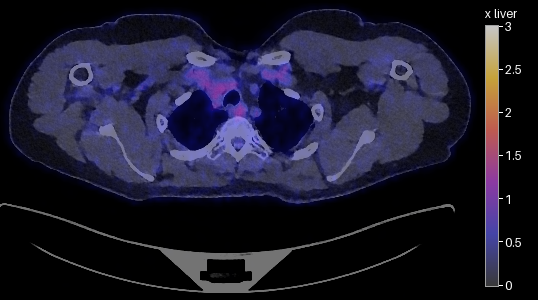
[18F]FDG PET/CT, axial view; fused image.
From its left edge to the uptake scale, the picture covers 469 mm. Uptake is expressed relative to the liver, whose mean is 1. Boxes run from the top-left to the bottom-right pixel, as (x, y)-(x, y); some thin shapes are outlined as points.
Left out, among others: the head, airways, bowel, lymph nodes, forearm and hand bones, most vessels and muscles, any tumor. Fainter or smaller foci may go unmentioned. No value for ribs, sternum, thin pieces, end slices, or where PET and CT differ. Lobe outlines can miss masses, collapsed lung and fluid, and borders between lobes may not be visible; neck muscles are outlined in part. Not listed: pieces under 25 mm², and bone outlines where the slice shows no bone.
Lower neck and top of the chest.
[{"structure": "left upper lobe", "location": "(255, 83)-(314, 150)", "uptake": "mean uptake 0.2 times the liver's"}, {"structure": "right upper lobe", "location": "(166, 91)-(227, 150)", "uptake": "mean uptake 0.2 times the liver's"}, {"structure": "left deep back muscles", "location": "(242, 155)-(273, 174)", "uptake": "mean uptake 0.4 times the liver's"}, {"structure": "right deep back muscles", "location": "(202, 154)-(233, 176)", "uptake": "mean uptake 0.4 times the liver's"}, {"structure": "left clavicle", "location": "(258, 51)-(290, 65)"}, {"structure": "right clavicle", "location": "(186, 51)-(219, 65)"}, {"structure": "left humerus", "location": "(391, 60)-(413, 79)", "uptake": "mean uptake 0.2 times the liver's"}, {"structure": "right humerus", "location": "(68, 63)-(92, 85)", "uptake": "mean uptake 0.2 times the liver's"}, {"structure": "left scapula", "location": "outline (364, 131) (373, 132) (373, 141) (370, 144) (363, 145) (342, 174) (331, 181) (329, 177) (337, 174) (348, 164)"}, {"structure": "right scapula", "location": "outline (108, 123) (115, 129) (128, 161) (143, 174) (150, 175) (152, 177) (150, 181) (129, 167) (120, 146) (112, 138) (103, 138) (100, 134) (100, 126)"}, {"structure": "vertebrae (parts of two levels)", "location": "(222, 117)-(252, 136) and (208, 135)-(267, 160)", "uptake": "mean uptake 0.5 times the liver's"}, {"structure": "right ribs", "location": "(176, 92)-(190, 105) and (156, 114)-(167, 132) and outline (219, 131) (222, 133) (222, 138) (203, 156) (178, 159) (170, 153) (170, 151) (201, 149) (213, 140)"}, {"structure": "left ribs", "location": "(284, 89)-(298, 97) and (311, 104)-(323, 120) and (253, 131)-(274, 152) and (288, 143)-(318, 159)"}]